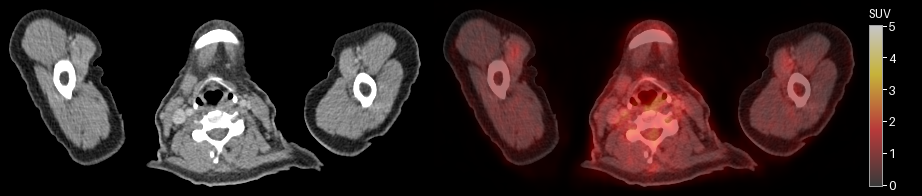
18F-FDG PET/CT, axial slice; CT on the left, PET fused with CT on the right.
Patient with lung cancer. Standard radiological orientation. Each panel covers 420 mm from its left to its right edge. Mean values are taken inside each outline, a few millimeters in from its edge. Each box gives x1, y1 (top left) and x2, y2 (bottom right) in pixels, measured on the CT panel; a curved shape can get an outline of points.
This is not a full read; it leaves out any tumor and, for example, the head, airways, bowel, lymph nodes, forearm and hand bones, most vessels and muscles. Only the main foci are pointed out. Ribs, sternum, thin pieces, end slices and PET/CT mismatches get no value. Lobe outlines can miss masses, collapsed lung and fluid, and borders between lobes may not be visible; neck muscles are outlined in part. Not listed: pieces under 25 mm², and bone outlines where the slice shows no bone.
Level of the middle cervical spine.
The left humerus is at x1=354 y1=73 x2=375 y2=107, SUVmean 1.1. The right humerus is at x1=54 y1=59 x2=74 y2=99, SUVmean 0.9. Cervical vertebrae (parts of two levels): x1=208 y1=111 x2=219 y2=116 and outline 224,113 230,116 236,113 229,121 235,123 243,120 243,130 231,135 221,150 206,138 193,138 193,131 204,130 204,117 211,125 215,125 222,121.